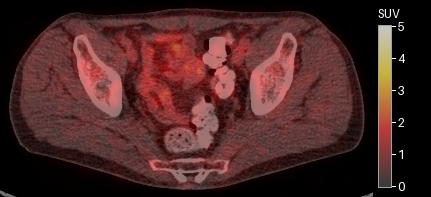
[18F]FDG PET/CT, transverse slice; PET fused with CT.
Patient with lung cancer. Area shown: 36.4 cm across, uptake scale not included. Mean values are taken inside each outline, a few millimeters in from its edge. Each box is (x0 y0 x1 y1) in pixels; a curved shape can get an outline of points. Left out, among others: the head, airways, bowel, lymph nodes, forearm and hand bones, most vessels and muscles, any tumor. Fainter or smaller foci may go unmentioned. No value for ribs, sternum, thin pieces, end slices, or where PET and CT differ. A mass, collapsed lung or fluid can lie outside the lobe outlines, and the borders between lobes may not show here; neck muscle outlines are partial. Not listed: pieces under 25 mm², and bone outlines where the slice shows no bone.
Pelvis.
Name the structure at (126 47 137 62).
Right external iliac vein.
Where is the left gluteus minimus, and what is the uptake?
At (281 38 315 109); SUVmean 0.7.
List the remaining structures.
Left ilium: (250 33 295 114); SUVmean 1.1
Right gluteus maximus: outline 26,103 46,115 112,133 131,144 145,158 149,172 135,171 105,155 41,139 27,122 24,114; SUVmean 0.5
Right ilium: (73 35 122 115); SUVmean 1.2
Left gluteus maximus: outline 346,110 345,125 328,142 284,152 240,171 232,168 239,153 273,130 322,120; SUVmean 0.6
Right gluteus medius: (22 43 71 115); SUVmean 0.6
Left external iliac artery: (239 38 249 48)
Right external iliac artery: (121 38 131 46)
Left external iliac vein: (232 46 243 65)
Sacrum: (150 158 228 182); SUVmean 0.7
Right gluteus minimus: outline 58,36 66,39 72,72 88,95 92,108 70,94 53,68 53,44; SUVmean 0.7
Left iliopsoas: (244 18 300 66); SUVmean 0.7
Right iliopsoas: outline 78,23 86,24 123,50 125,63 122,69 115,71 110,68 89,39 73,31 73,26; SUVmean 0.8
Left gluteus medius: (278 41 348 123); SUVmean 0.7